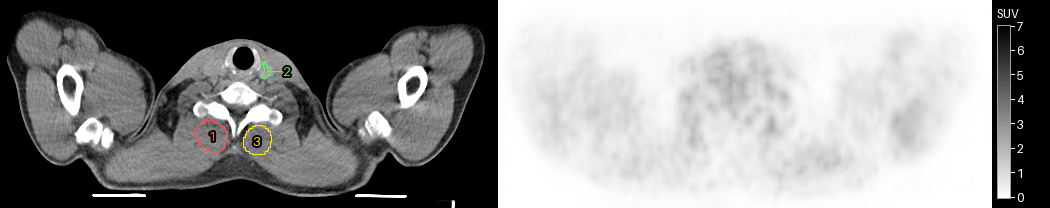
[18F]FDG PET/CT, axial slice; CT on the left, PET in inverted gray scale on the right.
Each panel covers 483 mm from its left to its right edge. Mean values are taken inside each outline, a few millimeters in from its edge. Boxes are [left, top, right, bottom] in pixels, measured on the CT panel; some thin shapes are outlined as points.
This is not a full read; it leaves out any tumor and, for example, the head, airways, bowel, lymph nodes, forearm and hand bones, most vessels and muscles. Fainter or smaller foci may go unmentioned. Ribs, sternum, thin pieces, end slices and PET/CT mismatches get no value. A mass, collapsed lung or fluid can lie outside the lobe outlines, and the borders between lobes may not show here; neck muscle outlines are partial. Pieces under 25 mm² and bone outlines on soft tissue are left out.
Lower neck.
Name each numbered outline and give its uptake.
1: right deep back muscles (part), SUVmean about 0.7
2: left thyroid lobe
3: left deep back muscles (part), SUVmean about 0.7
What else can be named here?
Right clavicle: [101, 129, 112, 147]
Left humerus: [397, 65, 427, 108]; SUVmean about 0.7
Right humerus: [57, 64, 83, 115]; SUVmean about 0.8
Left scapula: [366, 112, 391, 139]
Right scapula: [75, 118, 102, 143]; SUVmean about 0.7
Vertebrae (parts of two levels): [218, 82, 260, 103] and [193, 102, 226, 117] and [249, 105, 281, 124] and outline 218,111 226,111 234,121 236,128 247,113 257,113 263,118 247,121 237,135 233,135 229,121 213,115; SUVmean about 1.7